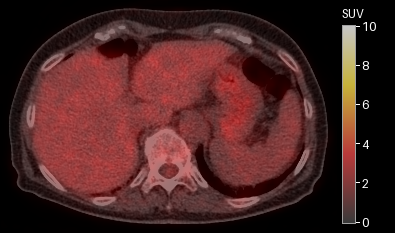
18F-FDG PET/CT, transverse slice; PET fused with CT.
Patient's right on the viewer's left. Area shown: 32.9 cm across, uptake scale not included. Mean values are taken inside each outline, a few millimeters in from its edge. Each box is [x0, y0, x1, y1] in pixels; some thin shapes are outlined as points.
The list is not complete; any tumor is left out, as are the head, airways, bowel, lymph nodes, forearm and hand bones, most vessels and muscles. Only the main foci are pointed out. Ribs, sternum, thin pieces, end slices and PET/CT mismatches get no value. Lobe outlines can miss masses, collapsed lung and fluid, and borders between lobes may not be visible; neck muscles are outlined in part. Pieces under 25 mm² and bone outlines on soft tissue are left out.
Lower chest and upper abdomen.
The liver is at [35, 40, 237, 191], SUVmean 2.5. Left lower lobe at outline 198,149 204,166 222,186 235,189 255,187 289,173 268,191 251,196 232,196 222,193 202,176 196,157. Spleen [210, 100, 300, 183]: SUVmean 1.9, below the liver. Stomach [209, 61, 263, 140]: SUVmean 2.7, similar to the liver. The aorta is at [179, 112, 206, 142], SUVmean 1.9, below the liver. Inferior vena cava, [129, 114, 154, 129], SUVmean 2.1, below the liver. Portal and splenic vein at [129, 94, 134, 99]. The left deep back muscles are at [173, 189, 223, 211], SUVmean 1.0. Right deep back muscles [119, 189, 164, 210]: SUVmean 1.1. Vertebra, [142, 129, 195, 191], SUVmean 2.3. Right ribs at [42, 54, 63, 69] and [27, 104, 34, 125] and [39, 164, 63, 190] and [130, 168, 146, 186] and [92, 197, 114, 205]. Left ribs: [278, 50, 297, 69] and [304, 98, 311, 116] and [295, 149, 308, 174] and [190, 163, 208, 186] and [229, 197, 260, 206].